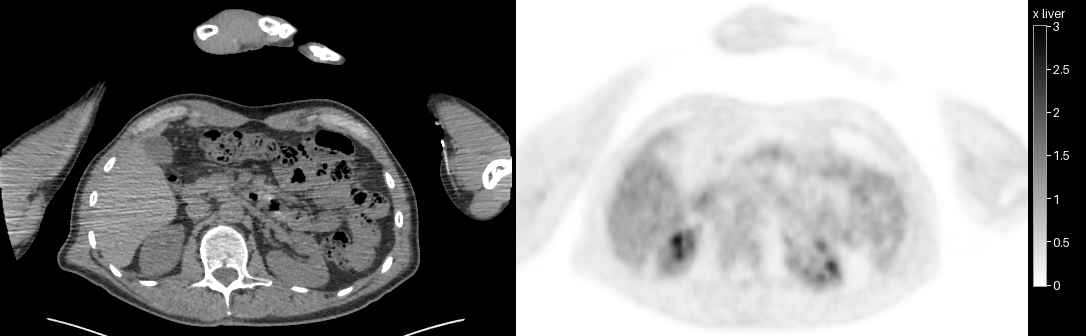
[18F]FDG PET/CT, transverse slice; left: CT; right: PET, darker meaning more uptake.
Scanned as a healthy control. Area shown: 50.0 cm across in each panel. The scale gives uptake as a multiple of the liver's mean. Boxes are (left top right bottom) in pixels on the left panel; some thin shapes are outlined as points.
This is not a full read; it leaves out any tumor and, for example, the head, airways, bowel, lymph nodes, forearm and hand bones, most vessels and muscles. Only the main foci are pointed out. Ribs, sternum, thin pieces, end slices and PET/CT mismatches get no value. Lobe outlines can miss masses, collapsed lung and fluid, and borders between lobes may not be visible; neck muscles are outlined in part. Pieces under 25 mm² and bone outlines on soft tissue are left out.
The slice passes through the abdomen.
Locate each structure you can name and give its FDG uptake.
Outlined structures:
- Gallbladder: (143 135 172 165); about 0.5 x liver
- Left kidney: (267 233 329 286); about 1.2 x liver
- Right kidney: (138 229 183 275); about 1.4 x liver
- Liver: (93 121 177 268); here 1.0 times the whole liver's mean
- Pancreas: (199 175 234 195); about 0.7 x liver
- Aorta: (219 199 243 223); about 0.8 x liver
- IVC: (186 199 209 218); about 0.8 x liver
- Left paraspinal muscles: (234 287 317 316); about 0.2 x liver
- Right paraspinal muscles: (144 290 223 316); about 0.3 x liver
- Left psoas muscle: (252 248 262 270)
- Right psoas muscle: (181 244 199 276); about 0.3 x liver
- Left humerus: (483 159 511 188); about 0.4 x liver
- Vertebra: outline 221,225 233,228 242,237 247,250 245,270 248,275 271,282 268,286 254,284 231,289 228,306 220,290 207,284 195,284 206,275 200,253 201,240 209,230; about 0.7 x liver
- Right ribs: (104 157 114 170) and (91 191 96 204) and (89 231 94 247) and (111 265 120 275) and (140 281 154 284)
- Left ribs: (386 173 393 186) and (395 211 400 226) and (381 257 391 270) and (338 287 351 295) and (292 287 307 292)
On PET there is increased uptake at (312 263 318 270), in or next to the left kidney (up to 2.3 x liver). Increased uptake in or close to the right kidney lies at (156 234 166 258); up to 2.8 x liver.